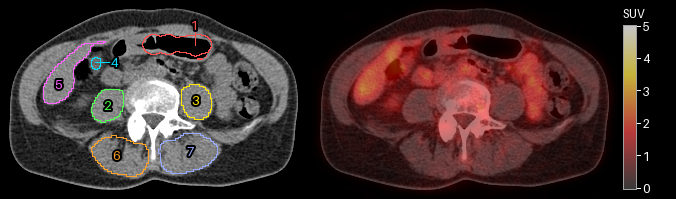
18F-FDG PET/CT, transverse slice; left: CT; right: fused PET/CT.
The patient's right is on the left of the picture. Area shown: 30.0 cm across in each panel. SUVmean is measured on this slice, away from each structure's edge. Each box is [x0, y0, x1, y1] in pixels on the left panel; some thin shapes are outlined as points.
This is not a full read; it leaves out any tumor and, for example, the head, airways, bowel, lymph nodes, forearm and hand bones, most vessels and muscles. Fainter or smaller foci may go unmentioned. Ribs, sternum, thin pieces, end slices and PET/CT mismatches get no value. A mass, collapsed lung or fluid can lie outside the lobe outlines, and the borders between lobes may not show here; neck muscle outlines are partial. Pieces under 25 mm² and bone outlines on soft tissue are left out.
Abdomen.
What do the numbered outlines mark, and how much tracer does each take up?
1: stomach with its contents, mean SUV 0.4, well below the liver
2: right psoas muscle, mean SUV 0.7
3: left psoas muscle, mean SUV 0.7
4: gallbladder
5: liver, mean SUV 2.1
6: right paraspinal muscles, mean SUV 0.6
7: left paraspinal muscles, mean SUV 0.7
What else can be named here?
Right kidney: [78, 98, 85, 106]
Left common iliac artery: [158, 70, 165, 76]
Left iliac bone: [240, 118, 260, 134]
Vertebrae (parts of two levels): outline 149,81 162,81 173,87 177,92 177,116 193,124 191,128 174,129 170,134 165,126 160,126 154,137 154,153 147,126 154,129 166,117 163,114 143,112 140,117 145,125 140,123 136,127 133,139 127,129 127,120 135,111 132,98 142,98 151,86 and [134, 126, 143, 140] and [161, 127, 166, 136]; mean SUV 1.6